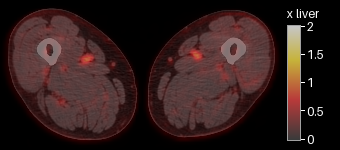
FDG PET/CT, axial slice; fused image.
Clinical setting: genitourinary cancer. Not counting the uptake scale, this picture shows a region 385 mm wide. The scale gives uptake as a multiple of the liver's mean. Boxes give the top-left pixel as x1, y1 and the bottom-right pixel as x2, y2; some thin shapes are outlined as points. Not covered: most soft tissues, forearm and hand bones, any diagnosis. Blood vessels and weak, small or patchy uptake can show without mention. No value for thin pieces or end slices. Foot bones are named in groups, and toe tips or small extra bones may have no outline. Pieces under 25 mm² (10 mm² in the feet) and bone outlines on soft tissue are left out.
The slice passes through the thighs.
Outlined structures:
- Left femur: x1=221 y1=37 x2=245 y2=64; mean uptake 0.2 times the liver's
- Right femur: x1=37 y1=38 x2=61 y2=64; mean uptake 0.2 times the liver's